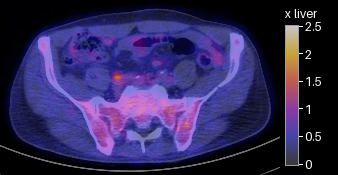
18F-FDG PET/CT, transverse slice; fused image.
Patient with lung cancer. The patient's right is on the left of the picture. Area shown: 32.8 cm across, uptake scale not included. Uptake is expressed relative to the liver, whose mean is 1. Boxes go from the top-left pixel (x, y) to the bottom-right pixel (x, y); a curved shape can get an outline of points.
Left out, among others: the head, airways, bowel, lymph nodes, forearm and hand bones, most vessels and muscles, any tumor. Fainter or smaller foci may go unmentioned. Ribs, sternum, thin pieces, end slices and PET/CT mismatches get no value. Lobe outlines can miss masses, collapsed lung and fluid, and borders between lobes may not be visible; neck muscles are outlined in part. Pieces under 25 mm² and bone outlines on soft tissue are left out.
Pelvis.
Anatomy and uptake:
- Left iliac artery: (168, 78) to (173, 81)
- Right iliac artery: (112, 74) to (126, 81)
- Left iliac vein: (159, 78) to (171, 86)
- Right iliac vein: (112, 82) to (121, 91)
- Left deep back muscles: (148, 137) to (172, 155); mean uptake 0.4 times the liver's
- Right deep back muscles: (116, 140) to (139, 156); mean uptake 0.5 times the liver's
- Left gluteus maximus: (195, 120) to (225, 144); mean uptake 0.4 times the liver's
- Right gluteus maximus: (46, 121) to (93, 152); mean uptake 0.4 times the liver's
- Left gluteus medius: outline (247, 58) (252, 61) (253, 73) (242, 102) (235, 109) (209, 122) (200, 123) (199, 117) (206, 103) (238, 77); mean uptake 0.4 times the liver's
- Right gluteus medius: outline (29, 66) (33, 67) (41, 83) (51, 93) (83, 118) (85, 127) (45, 116) (32, 108) (26, 97) (24, 83) (25, 71); mean uptake 0.5 times the liver's
- Right gluteus minimus: (38, 55) to (53, 90)
- Left iliopsoas: (173, 60) to (230, 95); mean uptake 0.3 times the liver's
- Right iliopsoas: (54, 64) to (109, 99); mean uptake 0.5 times the liver's
- Left ilium: outline (232, 33) (241, 36) (243, 40) (238, 68) (230, 80) (218, 87) (200, 105) (190, 142) (186, 148) (178, 150) (174, 136) (179, 119) (187, 109) (187, 100) (207, 95) (229, 73); mean uptake 0.9 times the liver's
- Right ilium: outline (42, 37) (48, 37) (52, 69) (58, 84) (79, 101) (86, 102) (94, 98) (94, 112) (105, 124) (112, 140) (109, 154) (97, 147) (82, 111) (48, 80) (44, 57) (38, 47) (38, 40); mean uptake 1.0 times the liver's
- Sacrum: (95, 87) to (186, 136) and outline (157, 128) (161, 128) (159, 135) (146, 139) (143, 143) (143, 151) (138, 139) (127, 138) (128, 131) (133, 131) (142, 138) (145, 138); mean uptake 1.0 times the liver's